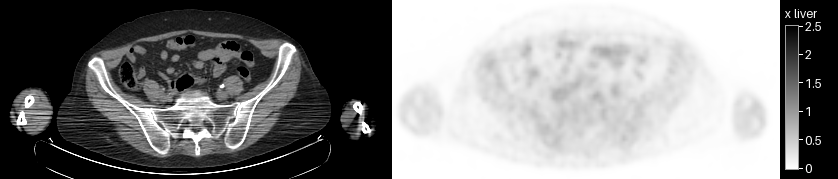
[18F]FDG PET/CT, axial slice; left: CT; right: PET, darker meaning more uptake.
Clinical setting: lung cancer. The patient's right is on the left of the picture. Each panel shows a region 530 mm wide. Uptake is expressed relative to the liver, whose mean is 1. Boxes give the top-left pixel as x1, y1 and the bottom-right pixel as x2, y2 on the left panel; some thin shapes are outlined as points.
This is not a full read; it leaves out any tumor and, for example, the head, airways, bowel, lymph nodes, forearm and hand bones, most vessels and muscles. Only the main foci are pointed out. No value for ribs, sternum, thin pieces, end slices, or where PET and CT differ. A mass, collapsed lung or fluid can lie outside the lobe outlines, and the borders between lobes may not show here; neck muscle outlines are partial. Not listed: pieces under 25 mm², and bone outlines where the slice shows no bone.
Pelvic level.
Structures:
Left iliac artery: x1=220 y1=84 x2=223 y2=87
Left iliac vein: x1=216 y1=91 x2=227 y2=99
Right iliac vein: x1=162 y1=94 x2=170 y2=101
Left paraspinal muscles: x1=201 y1=140 x2=222 y2=153; about 0.3 x liver
Right paraspinal muscles: x1=172 y1=140 x2=193 y2=154; about 0.3 x liver
Left gluteus maximus: x1=247 y1=116 x2=275 y2=143; about 0.2 x liver
Right gluteus maximus: x1=117 y1=127 x2=149 y2=152; about 0.2 x liver
Left gluteus medius: outline 295,64 298,67 298,79 292,95 260,123 252,125 252,119 259,104 282,83; about 0.3 x liver
Right gluteus medius: outline 89,85 93,85 133,117 140,130 114,121 97,109 88,94; about 0.3 x liver
Left psoas muscle: x1=224 y1=76 x2=242 y2=94; about 0.3 x liver
Left iliacus muscle: outline 275,66 275,71 270,82 253,96 243,99 242,96 264,81
Right psoas muscle: x1=144 y1=81 x2=162 y2=99; about 0.3 x liver
Right iliacus muscle: outline 117,89 126,95 132,96 147,103 148,105 139,106 128,101 117,91
Left iliac bone: outline 285,43 292,45 295,50 284,73 255,105 243,141 235,148 228,147 225,143 225,136 229,125 236,118 239,104 254,98 274,78 280,47; about 0.5 x liver
Right iliac bone: outline 94,58 102,61 109,84 117,94 134,106 150,109 154,122 168,135 169,147 164,154 151,146 138,119 102,87 96,73 88,64; about 0.5 x liver
Sacrum: x1=151 y1=97 x2=238 y2=152; about 0.5 x liver